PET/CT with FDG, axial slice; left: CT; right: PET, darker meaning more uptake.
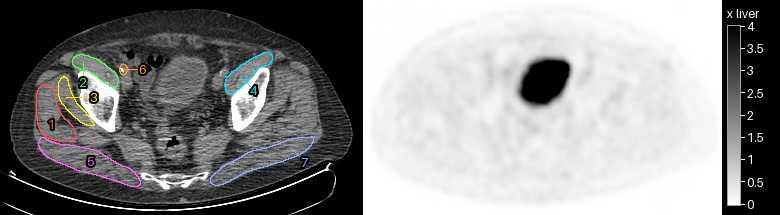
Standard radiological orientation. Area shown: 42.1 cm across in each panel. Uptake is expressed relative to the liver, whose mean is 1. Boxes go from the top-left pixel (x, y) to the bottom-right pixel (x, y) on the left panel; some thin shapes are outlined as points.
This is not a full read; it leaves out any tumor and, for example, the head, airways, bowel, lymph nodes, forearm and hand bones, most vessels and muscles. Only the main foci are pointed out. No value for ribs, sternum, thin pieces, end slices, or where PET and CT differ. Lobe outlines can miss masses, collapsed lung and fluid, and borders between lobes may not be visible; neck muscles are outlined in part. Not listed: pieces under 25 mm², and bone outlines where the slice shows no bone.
Pelvis.
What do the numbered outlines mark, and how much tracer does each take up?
1: right gluteus medius, mean uptake 0.4 times the liver's
2: right iliopsoas, mean uptake 0.4 times the liver's
3: right gluteus minimus, mean uptake 0.4 times the liver's
4: left iliopsoas, mean uptake 0.3 times the liver's
5: right gluteus maximus, mean uptake 0.3 times the liver's
6: right external iliac or femoral artery
7: left gluteus maximus, mean uptake 0.3 times the liver's
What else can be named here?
Urinary bladder: (157, 57) to (206, 98); peak above 4 times the liver's mean, the top of the scale
Left external iliac artery: (220, 68) to (227, 76)
Left external iliac vein: (212, 74) to (223, 89)
Right external iliac or femoral vein: (122, 72) to (131, 89)
Left gluteus medius: (245, 73) to (315, 144); mean uptake 0.3 times the liver's
Left gluteus minimus: outline (277, 71) (284, 71) (289, 77) (284, 99) (265, 120) (256, 124) (257, 117) (271, 96); mean uptake 0.4 times the liver's
Left ilium: (232, 68) to (269, 130); mean uptake 0.5 times the liver's
Right ilium and acetabulum: (78, 71) to (118, 131); mean uptake 0.4 times the liver's
Sacrum: (141, 172) to (207, 188); mean uptake 0.3 times the liver's